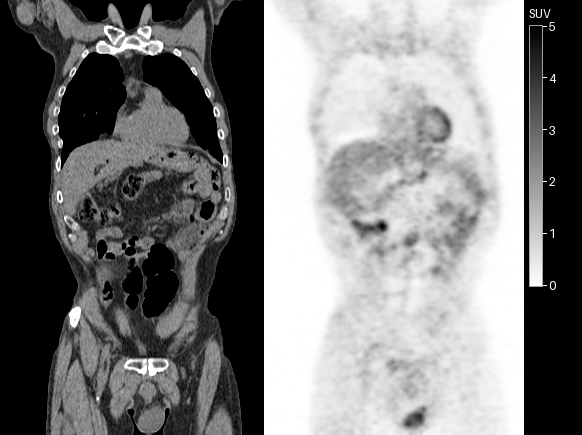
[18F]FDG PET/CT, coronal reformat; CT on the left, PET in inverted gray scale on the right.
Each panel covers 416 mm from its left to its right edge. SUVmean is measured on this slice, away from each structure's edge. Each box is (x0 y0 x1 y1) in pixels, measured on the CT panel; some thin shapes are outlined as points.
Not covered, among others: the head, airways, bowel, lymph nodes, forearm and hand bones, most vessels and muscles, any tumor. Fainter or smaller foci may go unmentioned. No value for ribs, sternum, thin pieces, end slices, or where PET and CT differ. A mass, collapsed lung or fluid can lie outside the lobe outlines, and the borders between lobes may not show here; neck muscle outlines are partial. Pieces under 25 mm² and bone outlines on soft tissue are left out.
The plane lies in the front part of the trunk.
[{"structure": "liver", "location": "(61 141 164 215)", "uptake": "SUVmean about 1.9"}, {"structure": "left lower lobe", "location": "(211 152 221 160)"}, {"structure": "right lower lobe", "location": "outline 79,135 94,135 98,138 85,141 80,145 74,145 67,152 61,164 63,146"}, {"structure": "right middle lobe", "location": "(58 94 123 145)", "uptake": "SUVmean about 0.5, well below the liver"}, {"structure": "left upper lobe", "location": "(143 54 221 153)", "uptake": "SUVmean about 0.4, well below the liver"}, {"structure": "right upper lobe", "location": "(65 54 125 100)", "uptake": "SUVmean about 0.3, well below the liver"}, {"structure": "stomach", "location": "(146 148 188 168)", "uptake": "SUVmean about 1.8, similar to the liver"}, {"structure": "myocardium", "location": "(153 107 189 145)", "uptake": "SUVmean about 2.2, above the liver"}, {"structure": "right atrium", "location": "(113 105 127 136)", "uptake": "SUVmean about 1.2, below the liver"}, {"structure": "left ventricle", "location": "(162 112 185 140)", "uptake": "SUVmean about 2.1, similar to the liver"}, {"structure": "right ventricle", "location": "(123 94 165 145)", "uptake": "SUVmean about 1.4, below the liver"}, {"structure": "right external iliac or femoral artery", "location": "(98 345 109 381)"}, {"structure": "pulmonary artery", "location": "(145 86 158 93)"}, {"structure": "right iliopsoas", "location": "(79 326 100 374)", "uptake": "SUVmean about 0.8"}, {"structure": "left pubic bone", "location": "(148 358 167 374)", "uptake": "SUVmean about 1.2"}, {"structure": "right pubic bone", "location": "(124 358 145 374)", "uptake": "SUVmean about 1.7"}, {"structure": "right ilium", "location": "(70 307 79 325)", "uptake": "SUVmean about 1.1"}, {"structure": "left clavicle", "location": "(137 26 150 38)", "uptake": "SUVmean about 1.1"}, {"structure": "right clavicle", "location": "(104 26 124 44)", "uptake": "SUVmean about 0.9"}, {"structure": "sternum", "location": "(115 36 147 53)"}, {"structure": "right ribs", "location": "(82 51 87 57) and (70 67 75 76) and (58 86 65 95) and (54 107 59 115) and (52 126 58 134) and (56 157 60 170) and (57 191 61 201) and (64 216 72 224)"}, {"structure": "left ribs", "location": "(173 49 180 55) and (190 67 196 76) and (205 88 210 96) and (213 107 218 117) and (218 129 222 140) and (223 156 227 166) and (225 187 229 200)"}]
Further areas of uptake in the abdomen or pelvis: (114 223 120 230); peak over SUV 5, where the scale ends.